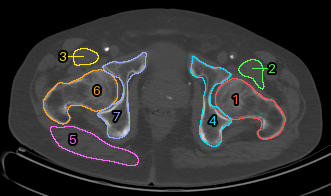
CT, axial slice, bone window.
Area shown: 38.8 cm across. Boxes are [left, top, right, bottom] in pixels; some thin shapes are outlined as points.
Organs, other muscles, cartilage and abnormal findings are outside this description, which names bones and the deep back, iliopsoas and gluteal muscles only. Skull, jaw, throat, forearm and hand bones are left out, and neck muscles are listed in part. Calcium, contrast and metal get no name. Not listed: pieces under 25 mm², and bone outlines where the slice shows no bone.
The slice passes through the pelvis.
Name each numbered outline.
1: left femur
2: left iliopsoas
3: right iliopsoas
4: left acetabulum, superior pubic ramus and ischium
5: right gluteus maximus
6: right femur
7: right acetabulum, superior pubic ramus and ischium
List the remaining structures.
Left gluteus maximus: [174, 135, 292, 168]